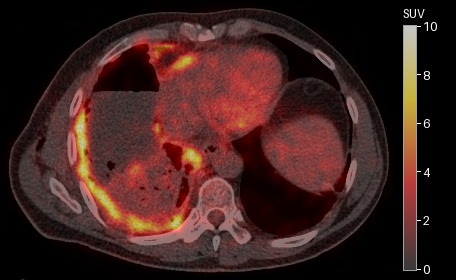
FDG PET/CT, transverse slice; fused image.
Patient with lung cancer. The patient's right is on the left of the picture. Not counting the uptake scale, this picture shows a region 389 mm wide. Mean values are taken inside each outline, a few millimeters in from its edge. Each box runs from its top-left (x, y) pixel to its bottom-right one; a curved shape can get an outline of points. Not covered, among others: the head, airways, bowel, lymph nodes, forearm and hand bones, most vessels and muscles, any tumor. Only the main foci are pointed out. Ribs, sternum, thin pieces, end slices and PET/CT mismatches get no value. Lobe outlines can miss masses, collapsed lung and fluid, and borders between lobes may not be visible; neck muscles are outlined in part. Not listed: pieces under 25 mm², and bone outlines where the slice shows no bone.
Level of the lung bases and upper abdomen.
Structures:
- Liver: (262, 116) to (345, 190)
- Lower lobe of the left lung: (233, 129) to (349, 234)
- Lower lobe of the right lung: (162, 144) to (181, 170) and (175, 176) to (187, 207) and (183, 164) to (192, 174) and (106, 160) to (114, 170)
- Middle lobe of the right lung: (95, 44) to (158, 91)
- Upper lobe of the left lung: outline (265, 35) (283, 38) (317, 58) (331, 72) (335, 83) (315, 76) (290, 79) (287, 54); mean SUV 0.2
- Heart muscle: (210, 50) to (283, 134); mean SUV 3.2
- Right atrium: (159, 89) to (203, 136); mean SUV 1.9
- Left ventricle: (228, 60) to (275, 119); mean SUV 2.9
- Right ventricle: (176, 46) to (257, 109); mean SUV 2.0
- Aorta: (212, 150) to (243, 177); mean SUV 1.4
- IVC: (164, 124) to (194, 137)
- Left paraspinal muscles: (221, 235) to (266, 260); mean SUV 0.6
- Right paraspinal muscles: (164, 235) to (211, 256); mean SUV 0.6
- Right scapula: outline (51, 179) (62, 184) (76, 200) (80, 207) (78, 212) (52, 191)
- Sternum: (194, 27) to (219, 40)
- Vertebrae (parts of two levels): (185, 178) to (249, 242) and (213, 235) to (218, 248); mean SUV 1.7
- Right ribs: (97, 40) to (127, 67) and (70, 89) to (82, 117) and (68, 134) to (75, 164) and (80, 183) to (103, 223) and outline (193, 210) (197, 211) (197, 217) (185, 236) (156, 243) (141, 243) (131, 239) (135, 236) (142, 238) (167, 235) (176, 231) (187, 221)
- Left ribs: (314, 51) to (333, 70) and (347, 97) to (357, 122) and (345, 160) to (355, 190) and (235, 212) to (241, 220) and (271, 231) to (316, 246)
Increased uptake in the lower chest or upper abdomen, right of the midline, next to a right rib covers (73, 108) to (187, 232) (SUV up to 9.7 here). Focal uptake in the chest, right of the midline, next to the lower lobe of the right lung, at (179, 147) to (202, 174): SUV up to 9.3 here. A focus of increased uptake lies in the chest, right of the midline, next to the middle lobe of the right lung, at (150, 44) to (173, 62); SUV up to 5.6 here. Focal uptake in the lower chest or upper abdomen, right of the midline, at (130, 165) to (139, 175): SUV up to 5.0 here. Focal uptake in the chest, right of the midline, next to the lower lobe of the right lung, at (159, 139) to (166, 147): SUV up to 4.7 here. Focal uptake at the edge of the middle lobe of the right lung, at (136, 41) to (146, 47): SUV up to 3.8 here.